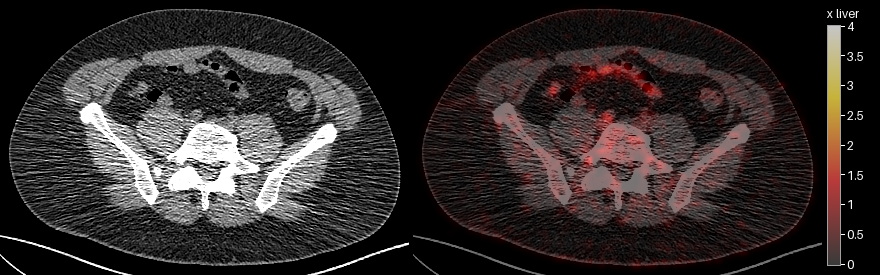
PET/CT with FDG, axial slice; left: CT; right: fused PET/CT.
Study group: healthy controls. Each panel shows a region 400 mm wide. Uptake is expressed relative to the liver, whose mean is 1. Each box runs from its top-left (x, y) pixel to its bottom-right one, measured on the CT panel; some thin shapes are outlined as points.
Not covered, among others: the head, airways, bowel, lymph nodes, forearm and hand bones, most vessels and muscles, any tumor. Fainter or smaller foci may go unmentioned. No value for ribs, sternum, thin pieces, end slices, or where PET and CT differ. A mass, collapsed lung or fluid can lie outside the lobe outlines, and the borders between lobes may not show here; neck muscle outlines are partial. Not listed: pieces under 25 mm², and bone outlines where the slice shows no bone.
Lower abdomen, at the iliac crests.
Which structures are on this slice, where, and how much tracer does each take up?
Left iliac artery: (230, 116) to (238, 125). Right iliac artery: (190, 109) to (201, 119). The left iliac vein is at (213, 119) to (232, 130). Right iliac vein: (184, 119) to (195, 128). The left deep back muscles are at (212, 194) to (252, 224), mean uptake 0.3 times the liver's. Right deep back muscles (161, 189) to (198, 221): mean uptake 0.2 times the liver's. The left gluteus maximus is at (288, 205) to (301, 210). The right gluteus maximus is at (107, 185) to (135, 205), mean uptake 0.1 times the liver's. The left gluteus medius is at (281, 146) to (331, 196), mean uptake 0.2 times the liver's. The right gluteus medius is at (82, 126) to (132, 182), mean uptake 0.2 times the liver's. The left iliopsoas is at (236, 114) to (289, 164), mean uptake 0.1 times the liver's. Right iliopsoas, (105, 108) to (183, 155), mean uptake 0.2 times the liver's. The left ilium is at outline (327, 122) (337, 129) (335, 138) (287, 171) (278, 186) (274, 204) (263, 213) (259, 212) (255, 200) (268, 172) (303, 148), mean uptake 0.4 times the liver's. The right ilium is at outline (88, 102) (97, 102) (110, 130) (146, 160) (147, 170) (158, 192) (154, 204) (148, 204) (139, 193) (135, 171) (124, 154) (94, 124) (79, 118) (79, 109), mean uptake 0.4 times the liver's. Sacrum at (153, 166) to (161, 176). Vertebra outline (199, 123) (226, 129) (235, 137) (238, 155) (257, 166) (255, 171) (232, 170) (226, 179) (231, 193) (210, 191) (204, 208) (200, 188) (194, 185) (178, 188) (175, 183) (187, 176) (188, 168) (202, 182) (215, 182) (230, 162) (227, 159) (204, 162) (191, 156) (180, 162) (167, 158) (181, 148): mean uptake 0.7 times the liver's.